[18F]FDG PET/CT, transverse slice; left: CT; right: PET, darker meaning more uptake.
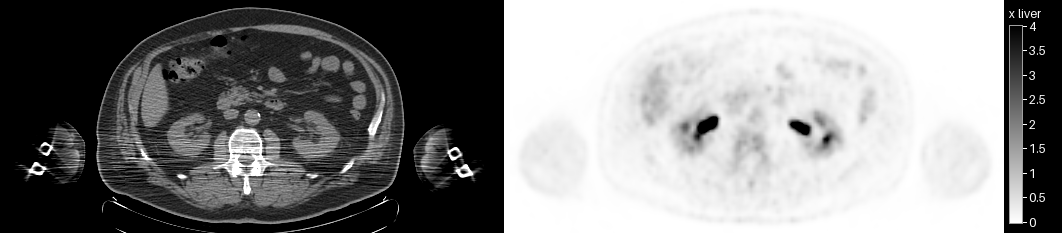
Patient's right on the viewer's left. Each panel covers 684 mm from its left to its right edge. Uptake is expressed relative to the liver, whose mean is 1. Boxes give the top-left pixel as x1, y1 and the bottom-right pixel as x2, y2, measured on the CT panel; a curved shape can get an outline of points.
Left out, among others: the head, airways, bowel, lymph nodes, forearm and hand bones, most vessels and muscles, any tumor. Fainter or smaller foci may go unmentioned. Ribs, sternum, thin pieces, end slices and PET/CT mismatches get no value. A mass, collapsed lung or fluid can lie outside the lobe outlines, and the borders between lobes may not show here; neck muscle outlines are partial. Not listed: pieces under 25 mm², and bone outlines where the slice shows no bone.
Abdominal level.
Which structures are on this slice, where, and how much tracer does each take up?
| Structure | Location | Uptake |
|---|---|---|
| left kidney | x1=292 y1=110 x2=339 y2=158 | about 1.5 x liver |
| right kidney | x1=167 y1=114 x2=209 y2=155 | about 1.4 x liver |
| liver | x1=141 y1=64 x2=168 y2=127 | mean uptake on this slice 1.0 times the whole liver's mean |
| pancreas | x1=229 y1=86 x2=258 y2=104 | about 0.9 x liver |
| aorta | x1=244 y1=109 x2=259 y2=125 | about 0.9 x liver |
| IVC | x1=224 y1=109 x2=238 y2=118 | - |
| left paraspinal muscles | x1=252 y1=169 x2=304 y2=205 | about 0.3 x liver |
| right paraspinal muscles | x1=187 y1=173 x2=241 y2=206 | about 0.3 x liver |
| left psoas muscle | x1=264 y1=130 x2=278 y2=158 | about 0.2 x liver |
| right psoas muscle | x1=213 y1=134 x2=225 y2=161 | about 0.3 x liver |
| vertebrae (parts of two levels) | x1=215 y1=129 x2=273 y2=175 and x1=235 y1=167 x2=240 y2=174 and x1=250 y1=167 x2=258 y2=175 and x1=244 y1=176 x2=249 y2=193 | about 1.1 x liver |
| right ribs | x1=144 y1=155 x2=148 y2=159 and x1=177 y1=175 x2=185 y2=178 | - |
| left ribs | x1=343 y1=160 x2=353 y2=171 and x1=307 y1=174 x2=317 y2=177 | - |
On PET there is increased uptake at x1=285 y1=120 x2=306 y2=135, x1=314 y1=118 x2=317 y2=123 and x1=318 y1=132 x2=329 y2=147, in or next to the left kidney (brightest of these: peak above the display maximum of 4 x liver). Increased uptake in or close to the right kidney lies at x1=178 y1=123 x2=184 y2=131 and x1=189 y1=115 x2=214 y2=142; highest among them: peak above the display maximum of 4 x liver.